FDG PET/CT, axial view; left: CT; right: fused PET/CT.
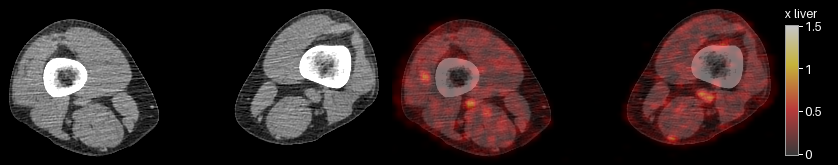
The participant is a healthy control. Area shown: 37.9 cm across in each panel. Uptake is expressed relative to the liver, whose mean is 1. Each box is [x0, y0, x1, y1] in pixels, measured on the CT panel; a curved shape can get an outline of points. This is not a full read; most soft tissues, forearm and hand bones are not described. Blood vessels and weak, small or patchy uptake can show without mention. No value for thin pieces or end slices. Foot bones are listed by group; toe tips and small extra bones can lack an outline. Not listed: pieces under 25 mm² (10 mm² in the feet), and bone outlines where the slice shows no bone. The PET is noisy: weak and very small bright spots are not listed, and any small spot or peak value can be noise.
Thighs.
Outlined structures:
Left femur: [299, 45, 350, 87]; mean uptake 0.1 times the liver's
Right femur: [43, 58, 87, 97]; mean uptake 0.1 times the liver's